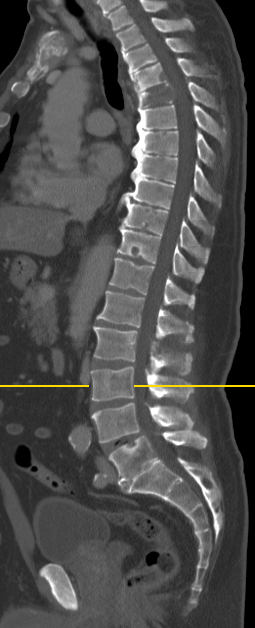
Sagittal CT along the spine; the yellow line, broken over the vertebra, marks the level of the next picture.
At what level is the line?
The line crosses the L3 vertebral body.
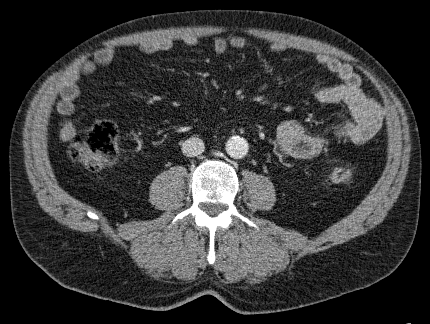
CT, axial slice, soft-tissue window.
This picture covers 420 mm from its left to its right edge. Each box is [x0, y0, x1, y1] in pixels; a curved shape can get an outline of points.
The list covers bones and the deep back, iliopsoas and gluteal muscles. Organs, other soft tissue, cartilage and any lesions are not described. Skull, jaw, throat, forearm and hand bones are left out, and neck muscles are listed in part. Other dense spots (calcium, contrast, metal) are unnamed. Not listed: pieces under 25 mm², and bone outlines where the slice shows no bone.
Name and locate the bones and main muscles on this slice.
L3 vertebra: outline 206,161 219,161 235,171 238,190 233,206 242,217 258,227 249,225 235,214 230,215 229,225 217,223 213,229 213,262 208,260 210,227 205,222 197,225 195,214 187,214 173,222 180,212 193,205 193,174. Right 12th rib at [88, 213, 97, 218]. The left deep back muscles are at [218, 227, 286, 281]. Right deep back muscles at [133, 225, 206, 277]. The left psoas is at [242, 172, 274, 211]. Right psoas: [152, 167, 186, 209].